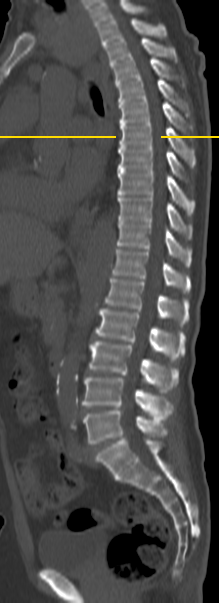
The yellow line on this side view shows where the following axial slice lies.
The line runs through the body of T7.
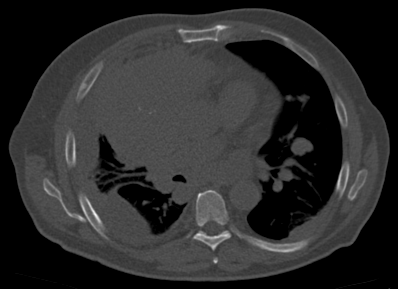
Transverse CT slice, bone window.
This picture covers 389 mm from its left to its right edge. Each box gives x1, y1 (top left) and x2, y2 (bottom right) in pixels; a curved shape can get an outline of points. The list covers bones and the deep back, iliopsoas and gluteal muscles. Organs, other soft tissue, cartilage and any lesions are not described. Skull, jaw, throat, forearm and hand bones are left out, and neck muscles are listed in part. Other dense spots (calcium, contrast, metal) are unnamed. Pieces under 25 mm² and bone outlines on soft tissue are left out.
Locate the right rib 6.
At x1=66 y1=131 x2=75 y2=167.
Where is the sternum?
At x1=182 y1=27 x2=217 y2=42.
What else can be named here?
Left rib 6: x1=335 y1=96 x2=346 y2=127
Left rib 8: outline 230,225 244,235 273,245 297,244 306,241 306,243 297,249 285,252 267,249 245,240 232,230
Left scapula: x1=348 y1=170 x2=366 y2=199
Right scapula: outline 44,179 47,179 60,192 65,206 71,212 81,215 84,218 83,221 70,216 61,203 44,190
Left rib 5: x1=287 y1=39 x2=319 y2=69
Left paraspinal muscles: x1=220 y1=241 x2=262 y2=264
Right rib 5: outline 99,64 102,64 102,66 88,92 76,101 79,87 87,74
T7: x1=196 y1=190 x2=226 y2=226 and x1=193 y1=233 x2=229 y2=249
Left rib 7: x1=337 y1=162 x2=348 y2=198
Right rib 7: outline 81,194 88,199 105,227 103,230 108,240 92,226 86,217 79,201
Right paraspinal muscles: x1=164 y1=242 x2=208 y2=264